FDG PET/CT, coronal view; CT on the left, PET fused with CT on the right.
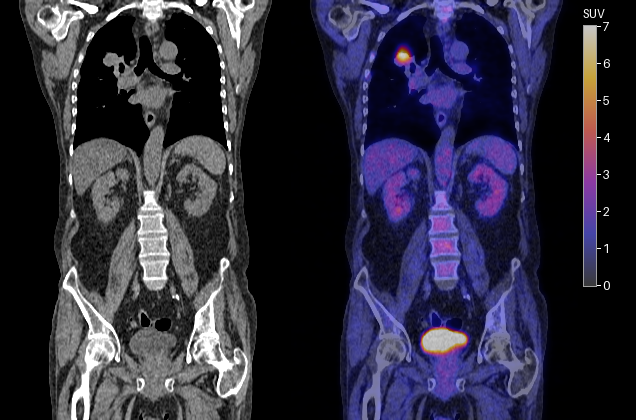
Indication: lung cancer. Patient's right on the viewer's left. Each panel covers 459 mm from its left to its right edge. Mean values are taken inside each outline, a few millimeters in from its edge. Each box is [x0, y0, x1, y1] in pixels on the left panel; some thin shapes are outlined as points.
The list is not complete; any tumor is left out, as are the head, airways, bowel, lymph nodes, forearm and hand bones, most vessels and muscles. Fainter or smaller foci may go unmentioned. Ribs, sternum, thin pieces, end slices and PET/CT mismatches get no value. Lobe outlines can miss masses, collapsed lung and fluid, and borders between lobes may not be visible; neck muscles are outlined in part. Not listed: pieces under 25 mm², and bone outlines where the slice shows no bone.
The plane lies in the middle of the trunk.
Left adrenal gland: [168, 156, 178, 164]. Right adrenal gland at [122, 154, 131, 162]. The urinary bladder is at [129, 328, 175, 355], peak above SUV 7, the top of the scale. Left kidney, [176, 163, 217, 216], SUVmean 2.4. Right kidney [91, 169, 128, 222]: SUVmean 2.2. Liver, [73, 137, 125, 194], SUVmean 1.8. Left lower lobe [163, 88, 226, 147]: SUVmean 0.4. Right lower lobe [73, 94, 148, 153]: SUVmean 0.4. Right middle lobe at [77, 84, 123, 96]. Left upper lobe [166, 13, 219, 95]: SUVmean 0.4. The right upper lobe is at [79, 17, 135, 89], SUVmean 0.4. Spleen, [175, 135, 224, 173], SUVmean 1.8. Left atrium, [136, 86, 163, 106], SUVmean 1.7. Aorta [143, 126, 164, 185] and [159, 43, 177, 59]: SUVmean 1.6. The left iliac vein is at [169, 279, 175, 290]. Right iliac vein: [131, 272, 137, 288]. The pulmonary artery is at [119, 71, 139, 87] and [162, 64, 179, 74], SUVmean 1.6. Left gluteus medius, [223, 268, 245, 346], SUVmean 0.8. Right gluteus medius [56, 294, 70, 353]: SUVmean 1.1. Left gluteus minimus, [213, 298, 231, 346], SUVmean 0.9. Right gluteus minimus, [68, 300, 84, 344], SUVmean 0.8. The left psoas is at [166, 212, 195, 293], SUVmean 1.1. Left iliopsoas, [193, 281, 215, 308], SUVmean 0.8. The right iliopsoas is at outline 129,225 133,227 135,242 133,263 125,290 112,313 111,321 107,321 84,297 82,291 85,289 86,291 96,292 100,296 104,296 107,293 112,257 122,232, SUVmean 1.0. The left ilium and acetabulum are at outline 223,257 228,259 229,265 224,272 221,288 212,302 213,329 218,338 217,340 206,338 199,342 195,348 193,346 191,351 194,357 192,353 191,359 187,363 187,345 193,331 196,313 219,284 220,261, SUVmean 1.0. Left inferior pubic (ischiopubic) ramus: [165, 377, 173, 391]. Right ilium and acetabulum, outline 71,266 74,266 76,270 76,284 83,297 105,321 111,324 120,347 118,361 115,359 115,352 113,352 113,355 110,345 104,340 91,340 88,338 89,324 71,292 63,288 63,279, SUVmean 0.9. Right pubic bone at [136, 377, 143, 391]. Sacrum: [155, 287, 160, 288]. Left clavicle: [196, 0, 206, 5]. Right clavicle, [60, 0, 96, 12], SUVmean 1.4. Left femur, [193, 336, 246, 396], SUVmean 0.4. Right femur, outline 94,337 105,337 111,341 114,353 110,361 105,361 104,359 90,369 88,375 87,419 71,419 73,394 76,388 79,387 82,373 85,370 84,356 87,343, SUVmean 0.5. The left humerus is at [233, 0, 253, 12], SUVmean 0.3. The right humerus is at [37, 4, 60, 29], SUVmean 0.4. The left scapula is at outline 213,0 232,0 235,8 242,13 242,18 238,22 238,46 236,46 236,41 230,33 230,26 224,9 220,6 214,6, SUVmean 0.7. The right scapula is at [51, 7, 82, 40], SUVmean 0.7. The vertebrae (parts of six levels) are at [141, 0, 162, 16] and [148, 17, 154, 20] and [141, 191, 159, 209] and [138, 214, 165, 233] and [138, 236, 168, 256] and [140, 261, 167, 278], SUVmean 2.2. The right ribs are at [124, 4, 140, 8] and [105, 9, 121, 21] and [87, 34, 92, 40] and [79, 54, 82, 61] and [74, 69, 78, 78] and [72, 82, 76, 89] and [72, 96, 76, 102] and [72, 109, 76, 115] and [72, 124, 75, 132] and [69, 144, 72, 155] and [69, 174, 71, 185] and [70, 210, 74, 216]. Left ribs at [164, 2, 192, 12] and [206, 26, 212, 33] and [218, 45, 221, 53] and [220, 62, 223, 68] and [220, 77, 224, 83] and [220, 90, 224, 98] and [222, 105, 226, 113] and [224, 122, 226, 130] and [227, 141, 229, 149] and [230, 163, 231, 173] and [230, 193, 232, 201].
Focal uptake in the right lung field, in or next to the right upper lobe, at [104, 45, 120, 65]: peak above SUV 7, the top of the scale.